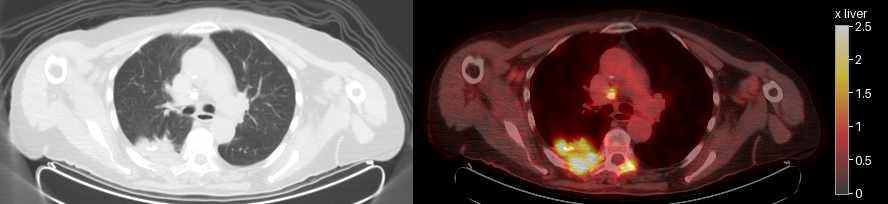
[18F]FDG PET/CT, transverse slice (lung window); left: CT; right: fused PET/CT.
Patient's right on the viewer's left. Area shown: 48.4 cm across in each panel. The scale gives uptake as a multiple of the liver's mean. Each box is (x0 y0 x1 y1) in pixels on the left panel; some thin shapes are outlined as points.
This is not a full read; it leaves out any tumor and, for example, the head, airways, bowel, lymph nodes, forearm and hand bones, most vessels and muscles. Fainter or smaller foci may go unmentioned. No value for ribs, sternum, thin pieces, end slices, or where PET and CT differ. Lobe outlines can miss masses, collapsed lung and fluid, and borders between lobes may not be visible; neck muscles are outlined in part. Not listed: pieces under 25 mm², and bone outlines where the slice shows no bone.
Chest.
| Structure | Location | Uptake |
|---|---|---|
| left lower lobe | (218 132 281 167) | mean uptake 0.2 times the liver's |
| right lower lobe | outline 185,116 190,116 191,118 193,118 193,122 191,123 191,126 190,127 189,132 186,134 186,136 184,139 184,142 182,143 181,147 181,146 175,140 175,137 174,136 172,137 172,134 168,127 168,122 167,121 165,122 163,132 160,135 158,135 159,134 158,132 160,130 160,126 158,124 156,125 156,131 154,131 154,130 152,129 150,132 151,133 150,136 148,135 150,135 151,134 150,133 151,128 154,127 156,124 158,124 159,123 160,125 164,120 173,119 174,118 179,118 176,124 174,124 174,122 173,121 171,122 171,127 173,128 174,127 173,126 174,127 180,124 185,118 | - |
| left upper lobe | (209 29 295 138) | mean uptake 0.2 times the liver's |
| right upper lobe | (113 33 201 142) and (164 113 175 119) | mean uptake 0.2 times the liver's |
| aorta | (183 47 213 78) and (210 116 233 142) | mean uptake 0.8 times the liver's |
| pulmonary artery | (208 72 240 119) | mean uptake 0.8 times the liver's |
| left deep back muscles | (205 172 228 183) | - |
| right deep back muscles | (172 171 197 183) | - |
| left humerus | (346 81 364 101) | mean uptake 0.3 times the liver's |
| right humerus | (45 55 67 82) | mean uptake 0.3 times the liver's |
| left scapula | (268 150 298 180) | - |
| right scapula | outline 87,120 96,122 113,155 113,159 117,164 128,168 128,173 113,162 106,151 107,148 91,132 | - |
| sternum | (185 23 218 32) | - |
| vertebrae (parts of two levels) | (188 129 211 142) and (173 142 218 175) | - |
| right ribs | (132 38 149 53) and (109 65 117 79) and (107 86 112 101) and (111 108 118 129) and (124 145 149 168) and (183 149 188 158) | - |
| left ribs | (255 33 269 48) and (288 68 295 78) and (296 93 301 105) and (290 118 297 131) and (264 145 284 166) | - |
An area of increased uptake lies in the chest, right of the midline, next to the spine and a right rib, covering (137 138 184 174); peak above 2.5 times the liver's mean, the top of the scale. Focal uptake at the edge of the spine, at (206 159 218 169): peak uptake 2.2 times the liver's mean. Focal uptake in the chest, near the midline, at (191 87 198 96): peak uptake 1.7 times the liver's mean. At the edge of a vertebra, degenerative change or muscle can take up FDG; infection, inflammation or a tumor can look the same.